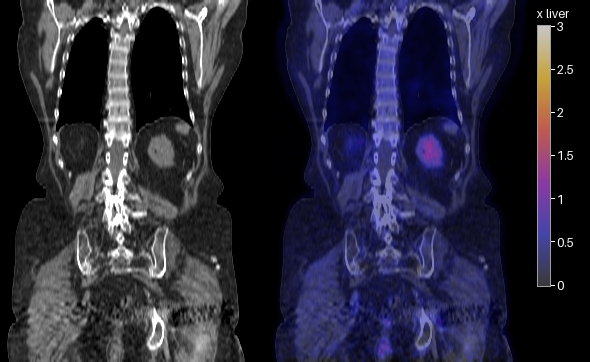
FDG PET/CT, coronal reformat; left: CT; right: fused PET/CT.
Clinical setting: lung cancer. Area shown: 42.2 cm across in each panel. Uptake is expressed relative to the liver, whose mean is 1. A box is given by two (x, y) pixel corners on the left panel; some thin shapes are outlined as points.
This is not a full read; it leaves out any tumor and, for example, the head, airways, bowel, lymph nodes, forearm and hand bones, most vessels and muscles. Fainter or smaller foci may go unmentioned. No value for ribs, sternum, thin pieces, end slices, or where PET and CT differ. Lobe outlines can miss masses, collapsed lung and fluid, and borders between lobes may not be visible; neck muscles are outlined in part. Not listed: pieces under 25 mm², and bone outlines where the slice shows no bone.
The plane lies in the back part of the trunk.
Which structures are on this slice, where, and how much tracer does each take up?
[{"structure": "left kidney", "location": "(147, 134)-(174, 168)", "uptake": "mean uptake 1.1 times the liver's"}, {"structure": "left lower lobe", "location": "(132, 9)-(191, 130)", "uptake": "mean uptake 0.2 times the liver's"}, {"structure": "right lower lobe", "location": "(56, 41)-(107, 127)", "uptake": "mean uptake 0.2 times the liver's"}, {"structure": "right upper lobe", "location": "(73, 19)-(106, 46)", "uptake": "mean uptake 0.2 times the liver's"}, {"structure": "spleen", "location": "(176, 125)-(188, 133)"}, {"structure": "left deep back muscles", "location": "(127, 0)-(145, 11)"}, {"structure": "right deep back muscles", "location": "(84, 225)-(108, 246) and (106, 0)-(121, 15)", "uptake": "mean uptake 0.3 times the liver's"}, {"structure": "left gluteus maximus", "location": "(176, 259)-(220, 361)", "uptake": "mean uptake 0.3 times the liver's"}, {"structure": "right gluteus maximus", "location": "(29, 247)-(78, 361)", "uptake": "mean uptake 0.3 times the liver's"}, {"structure": "left gluteus medius", "location": "(167, 234)-(185, 267)", "uptake": "mean uptake 0.3 times the liver's"}, {"structure": "left ilium", "location": "(151, 228)-(167, 277)", "uptake": "mean uptake 0.3 times the liver's"}, {"structure": "left hip bone", "location": "(147, 309)-(164, 349)", "uptake": "mean uptake 0.2 times the liver's"}, {"structure": "right ilium", "location": "(77, 231)-(90, 274)", "uptake": "mean uptake 0.3 times the liver's"}, {"structure": "sacrum", "location": "(88, 243)-(152, 274)", "uptake": "mean uptake 0.3 times the liver's"}, {"structure": "left scapula", "location": "outline (204, 6) (206, 15) (201, 22) (202, 77) (200, 86) (198, 86) (200, 77) (200, 28) (194, 18) (186, 18) (186, 12) (191, 12) (192, 16) (197, 16)"}, {"structure": "right scapula", "location": "outline (47, 0) (52, 0) (54, 15) (58, 22) (66, 25) (67, 22) (72, 22) (75, 19) (73, 27) (60, 28) (59, 43) (52, 71) (51, 62) (59, 31) (48, 8)"}, {"structure": "vertebrae (parts of 16 levels)", "location": "(122, 3)-(128, 11) and (117, 6)-(142, 21) and (112, 19)-(120, 27) and (129, 19)-(134, 30) and (112, 34)-(129, 49) and (110, 50)-(126, 65) and (108, 62)-(126, 74) and (108, 75)-(127, 89) and (108, 90)-(128, 102) and (108, 103)-(128, 121) and (107, 122)-(129, 136) and (106, 134)-(112, 146) and (118, 137)-(128, 146) and (105, 153)-(109, 161) and (123, 153)-(127, 164) and (102, 169)-(111, 183) and (118, 169)-(129, 196) and outline (103, 187) (107, 187) (109, 197) (118, 197) (119, 200) (122, 187) (125, 187) (128, 193) (136, 193) (139, 199) (123, 199) (121, 217) (120, 214) (117, 214) (117, 209) (113, 202) (109, 214) (105, 200) (102, 199) (99, 202) (96, 199) (98, 193) (102, 192) and (108, 190)-(109, 196) and outline (123, 206) (127, 206) (132, 212) (145, 212) (145, 214) (141, 214) (140, 217) (132, 217) (129, 214) (127, 221) (130, 225) (130, 230) (122, 230) (120, 224) (114, 224) (112, 233) (110, 233) (108, 222) (102, 221) (102, 215) (107, 209) (110, 222) (113, 221) (115, 215) (120, 215) (123, 218) and (116, 234)-(123, 242)", "uptake": "mean uptake 0.6 times the liver's"}, {"structure": "right ribs", "location": "(99, 16)-(102, 18) and (104, 16)-(109, 21) and (76, 19)-(86, 27) and (111, 28)-(114, 36) and (67, 34)-(72, 43) and (62, 53)-(67, 61) and (59, 72)-(63, 80) and (58, 87)-(60, 96) and (55, 109)-(58, 118) and (53, 134)-(56, 143) and (59, 159)-(62, 168)"}, {"structure": "left ribs", "location": "(143, 3)-(158, 8) and (162, 3)-(174, 11) and (135, 19)-(138, 24) and (176, 22)-(183, 30) and (132, 34)-(133, 40) and (180, 37)-(184, 49) and (182, 56)-(186, 65) and (183, 72)-(187, 80) and (184, 87)-(188, 99) and (190, 112)-(194, 121) and (198, 144)-(201, 152) and (187, 172)-(191, 180)"}]